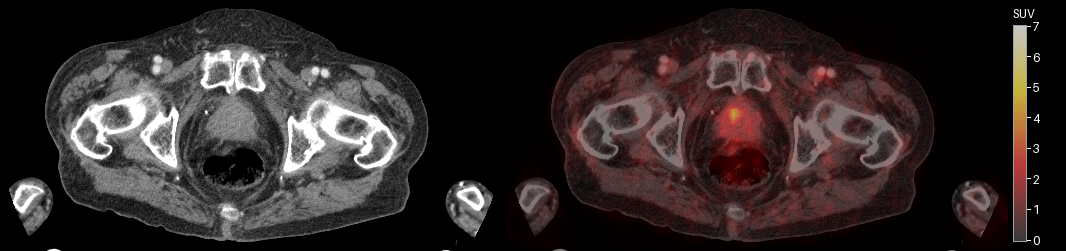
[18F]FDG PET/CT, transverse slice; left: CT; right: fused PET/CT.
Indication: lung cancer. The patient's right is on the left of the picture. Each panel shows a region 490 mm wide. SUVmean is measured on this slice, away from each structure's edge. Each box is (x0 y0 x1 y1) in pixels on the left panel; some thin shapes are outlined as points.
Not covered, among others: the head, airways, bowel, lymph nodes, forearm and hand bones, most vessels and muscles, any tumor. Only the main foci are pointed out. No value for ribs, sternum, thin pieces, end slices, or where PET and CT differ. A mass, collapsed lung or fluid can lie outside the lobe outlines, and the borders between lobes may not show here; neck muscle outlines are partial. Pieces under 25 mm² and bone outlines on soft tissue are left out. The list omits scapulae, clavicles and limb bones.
The slice passes through the pelvis.
[{"structure": "left iliac or femoral vein", "location": "(302 70 310 78)"}, {"structure": "right iliac or femoral vein", "location": "(162 62 169 67)"}, {"structure": "left gluteus maximus", "location": "(250 176 378 226)", "uptake": "SUVmean 0.6"}, {"structure": "right gluteus maximus", "location": "(87 164 206 223)", "uptake": "SUVmean 0.6"}, {"structure": "left iliopsoas", "location": "(337 79 363 106)", "uptake": "SUVmean 0.6"}, {"structure": "right iliopsoas", "location": "(113 70 138 89)", "uptake": "SUVmean 0.6"}, {"structure": "left hip bone", "location": "(284 116 324 172) and (234 53 264 92)", "uptake": "SUVmean 0.4"}, {"structure": "right hip bone", "location": "(140 108 178 167) and (200 51 233 87)", "uptake": "SUVmean 0.4"}, {"structure": "coccyx or lowest sacrum", "location": "(222 205 236 218)"}]